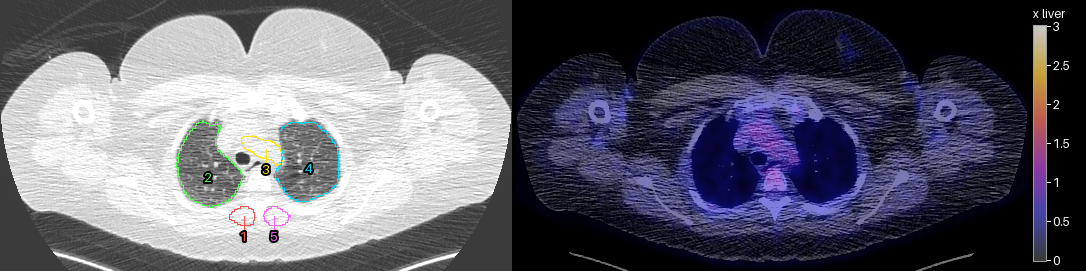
PET/CT with FDG, axial view (lung window); left: CT; right: fused PET/CT.
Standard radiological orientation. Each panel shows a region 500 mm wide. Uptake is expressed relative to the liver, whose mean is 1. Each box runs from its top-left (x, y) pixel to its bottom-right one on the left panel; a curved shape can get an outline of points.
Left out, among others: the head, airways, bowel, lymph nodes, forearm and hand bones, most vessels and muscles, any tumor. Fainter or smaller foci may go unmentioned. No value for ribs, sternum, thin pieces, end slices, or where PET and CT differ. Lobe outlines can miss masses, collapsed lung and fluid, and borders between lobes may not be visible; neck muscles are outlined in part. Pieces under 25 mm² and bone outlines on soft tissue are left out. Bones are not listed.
Chest.
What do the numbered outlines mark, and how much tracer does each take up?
1: right deep back muscles, mean uptake 0.4 times the liver's
2: right upper lobe, mean uptake 0.3 times the liver's
3: aorta, mean uptake 0.8 times the liver's
4: left upper lobe, mean uptake 0.3 times the liver's
5: left deep back muscles, mean uptake 0.3 times the liver's